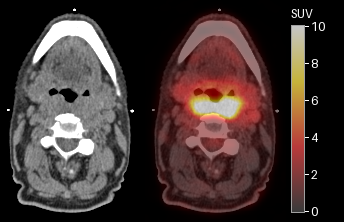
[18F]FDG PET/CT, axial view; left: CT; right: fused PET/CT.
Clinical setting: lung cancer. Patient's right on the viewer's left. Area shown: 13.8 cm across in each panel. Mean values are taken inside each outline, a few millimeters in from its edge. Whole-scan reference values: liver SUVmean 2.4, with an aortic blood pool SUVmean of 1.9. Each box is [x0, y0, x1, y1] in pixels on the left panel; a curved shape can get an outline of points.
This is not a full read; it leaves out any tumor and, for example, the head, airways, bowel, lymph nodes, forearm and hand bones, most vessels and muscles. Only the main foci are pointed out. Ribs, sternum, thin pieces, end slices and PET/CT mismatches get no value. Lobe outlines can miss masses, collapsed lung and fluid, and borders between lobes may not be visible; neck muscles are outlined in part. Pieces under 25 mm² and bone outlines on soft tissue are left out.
Level of the upper cervical spine.
The cervical vertebrae (parts of two levels) are at [59, 114, 76, 123] and outline 77,119 83,128 81,136 54,136 53,143 64,153 69,153 79,146 80,140 89,139 93,145 92,152 77,150 65,158 52,143 47,147 40,143 45,136 54,136 51,128 56,122 64,133 72,133 79,123.
An area of increased uptake lies at the level of the upper neck, near the midline, in front of the spine, covering [34, 80, 110, 121]; peak over SUV 10, where the scale ends.